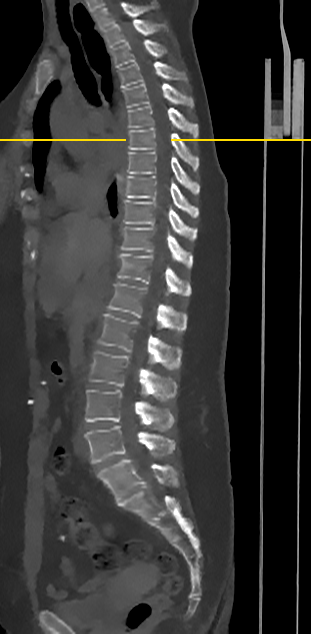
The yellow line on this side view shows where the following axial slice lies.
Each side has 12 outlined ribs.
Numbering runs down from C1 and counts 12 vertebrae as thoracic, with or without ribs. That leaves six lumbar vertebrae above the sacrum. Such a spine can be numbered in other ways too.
The slice is at T7.
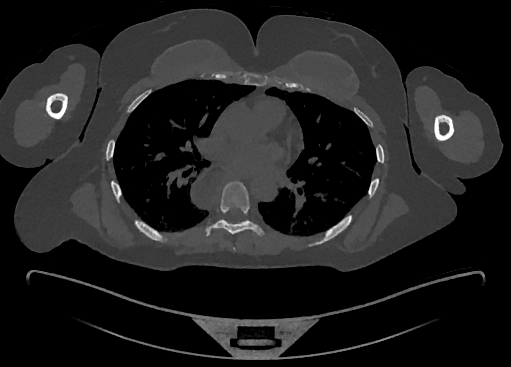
Transverse CT slice, bone window.
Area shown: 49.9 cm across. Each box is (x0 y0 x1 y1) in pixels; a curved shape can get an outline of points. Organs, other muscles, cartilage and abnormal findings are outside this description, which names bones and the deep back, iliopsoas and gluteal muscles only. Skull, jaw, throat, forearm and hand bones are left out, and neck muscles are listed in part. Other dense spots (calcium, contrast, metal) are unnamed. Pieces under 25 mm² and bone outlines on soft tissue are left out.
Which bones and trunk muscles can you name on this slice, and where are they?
The T7 vertebra is at (218 182 249 212) and (215 221 254 235). Left 4th rib at (354 108 373 127). The left 5th rib is at (377 145 384 162). The left 6th rib is at (368 179 377 198). Left 7th rib at outline 348,216 351,216 350,223 344,229 322,243 308,246. The right 4th rib is at (127 90 150 112). Right 5th rib: (106 140 114 161). The right 6th rib is at (111 180 120 203). Right 7th rib: (133 218 166 241). The sternum is at (239 73 270 85). The left humerus is at (434 115 455 140). The right humerus is at (44 92 68 118). The left deep back muscles are at (238 233 279 252). Right deep back muscles at (192 230 230 249).